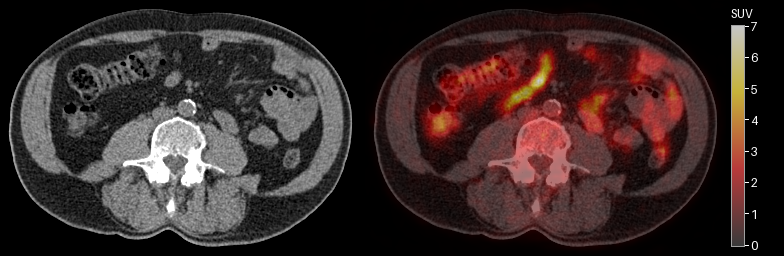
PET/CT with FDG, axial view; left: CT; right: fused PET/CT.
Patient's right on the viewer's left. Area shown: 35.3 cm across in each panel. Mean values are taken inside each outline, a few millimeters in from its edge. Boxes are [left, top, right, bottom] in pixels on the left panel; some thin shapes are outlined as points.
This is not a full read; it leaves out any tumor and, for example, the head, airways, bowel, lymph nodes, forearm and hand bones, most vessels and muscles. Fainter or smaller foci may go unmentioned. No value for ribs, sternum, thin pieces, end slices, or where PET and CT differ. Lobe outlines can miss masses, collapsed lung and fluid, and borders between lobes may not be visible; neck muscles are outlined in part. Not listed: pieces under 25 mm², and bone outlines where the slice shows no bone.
Abdomen.
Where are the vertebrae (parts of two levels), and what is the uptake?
Outline 174,118 198,127 204,136 199,157 203,163 224,172 205,169 199,182 194,172 186,171 189,159 181,154 163,155 164,168 157,169 151,180 141,166 123,165 126,161 147,158 151,154 156,127 and [156, 170, 168, 182] and [182, 172, 196, 185] and [166, 202, 173, 211]; SUVmean 2.0.
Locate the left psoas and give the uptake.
At [205, 125, 244, 172]; SUVmean 0.8.
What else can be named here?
Inferior vena cava: [153, 107, 173, 118]
Aorta: [178, 99, 195, 115]; SUVmean 1.5
Left deep back muscles: [181, 181, 243, 230]; SUVmean 0.5
Right psoas: [105, 119, 150, 163]; SUVmean 0.7
Right deep back muscles: [104, 171, 166, 227]; SUVmean 0.6
There is increased uptake at [143, 57, 185, 106] (peak above SUV 7, the top of the scale).